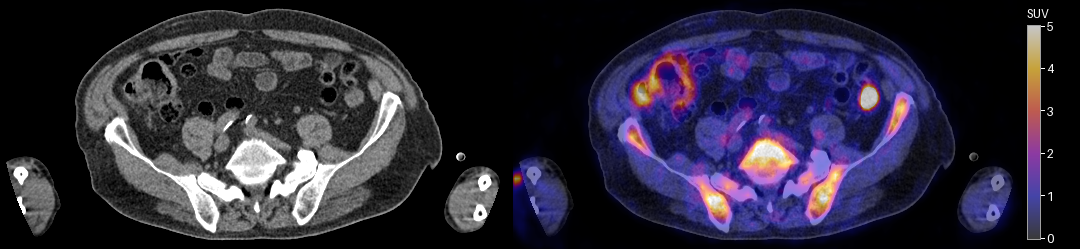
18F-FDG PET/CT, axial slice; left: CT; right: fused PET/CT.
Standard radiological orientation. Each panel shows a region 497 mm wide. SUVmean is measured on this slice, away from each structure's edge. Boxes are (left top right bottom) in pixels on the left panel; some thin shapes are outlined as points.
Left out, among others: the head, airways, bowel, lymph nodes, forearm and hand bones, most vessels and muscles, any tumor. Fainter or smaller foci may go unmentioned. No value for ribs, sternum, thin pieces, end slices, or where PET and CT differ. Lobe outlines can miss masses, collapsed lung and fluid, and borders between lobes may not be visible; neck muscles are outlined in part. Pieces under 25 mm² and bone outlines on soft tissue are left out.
The slice passes through the pelvis.
| Structure | Location | Uptake |
|---|---|---|
| left common iliac artery | (246 114 256 126) | - |
| right iliac artery | (215 111 236 133) | - |
| left iliac vein | outline 246,127 254,127 271,134 290,145 290,149 277,149 259,138 248,135 244,130 | - |
| right iliac vein | (214 134 228 152) | - |
| left deep back muscles | (264 201 291 226) | SUVmean about 1.0 |
| right deep back muscles | (221 202 253 229) | SUVmean about 0.8 |
| left gluteus maximus | (318 188 368 220) | SUVmean about 0.6 |
| right gluteus maximus | (155 202 193 223) | SUVmean about 0.7 |
| left gluteus medius | outline 397,116 402,119 402,133 388,163 356,186 329,197 329,185 338,171 364,156 385,135 | SUVmean about 0.8 |
| right gluteus medius | outline 115,145 185,191 190,204 181,206 163,200 132,184 115,163 112,153 | SUVmean about 0.8 |
| left iliopsoas | (297 114 351 161) and (360 111 377 143) | SUVmean about 1.0 |
| right psoas | (184 119 213 155) | SUVmean about 1.1 |
| right iliacus | (155 154 194 173) | SUVmean about 1.1 |
| left ilium | outline 385,91 396,94 399,103 384,132 331,174 313,215 305,223 298,224 292,213 298,191 314,178 318,165 342,162 369,140 377,124 | SUVmean about 3.6 |
| right ilium | outline 117,116 123,117 131,141 147,159 177,176 193,174 199,189 216,205 217,221 213,232 198,221 191,199 180,184 116,141 107,140 104,135 107,124 | SUVmean about 3.3 |
| sacrum | (271 156 316 198) and (197 173 243 201) and (235 173 273 184) | SUVmean about 1.9 |
| vertebra | (226 141 283 173) | SUVmean about 4.8 |
There is also increased uptake at (348 86 364 108), (122 86 135 103) and (138 76 143 86) (highest among them: peak over SUV 5, where the scale ends), outside the named organs.